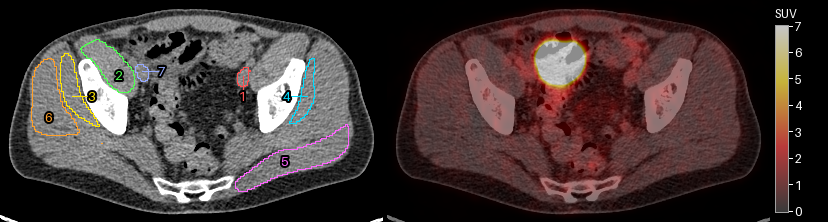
18F-FDG PET/CT, transverse slice; CT on the left, PET fused with CT on the right.
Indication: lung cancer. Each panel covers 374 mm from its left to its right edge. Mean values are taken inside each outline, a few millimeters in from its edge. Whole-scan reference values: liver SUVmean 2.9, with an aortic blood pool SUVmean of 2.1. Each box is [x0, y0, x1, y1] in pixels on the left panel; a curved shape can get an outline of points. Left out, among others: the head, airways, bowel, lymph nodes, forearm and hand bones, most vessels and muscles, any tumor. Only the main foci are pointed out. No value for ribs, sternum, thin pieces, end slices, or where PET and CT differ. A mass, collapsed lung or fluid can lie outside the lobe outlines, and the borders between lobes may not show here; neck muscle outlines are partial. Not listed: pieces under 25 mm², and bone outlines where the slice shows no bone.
The slice passes through the pelvis.
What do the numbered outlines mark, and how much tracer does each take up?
1: left external iliac vein
2: right iliopsoas muscle, mean SUV 0.7
3: right gluteus minimus, mean SUV 0.7
4: left gluteus minimus, mean SUV 0.6
5: left gluteus maximus, mean SUV 0.6
6: right gluteus medius, mean SUV 0.6
7: right external iliac vein
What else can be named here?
Left external iliac artery: [246, 58, 254, 66]
Right external iliac artery: [128, 56, 136, 65]
Right gluteus maximus: outline 34,130 46,136 65,136 75,143 127,161 147,176 153,184 154,194 141,194 116,178 49,162 38,154 32,143; mean SUV 0.5
Left gluteus medius: [283, 52, 347, 143]; mean SUV 0.6
Left iliopsoas muscle: [249, 35, 302, 86]; mean SUV 0.6
Left iliac bone: [257, 58, 304, 132]; mean SUV 0.9
Right iliac bone: [78, 59, 127, 134]; mean SUV 0.9
Sacrum: [154, 176, 233, 202]; mean SUV 1.0
There is increased uptake at [147, 40, 198, 86] (peak above the display maximum of SUV 7).